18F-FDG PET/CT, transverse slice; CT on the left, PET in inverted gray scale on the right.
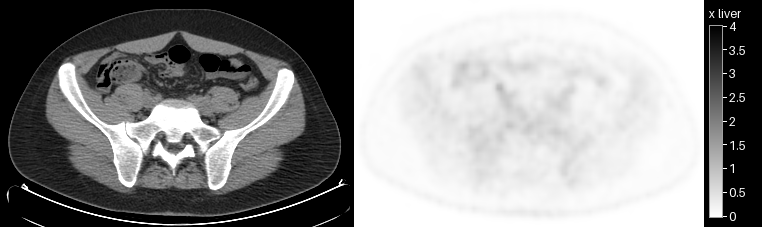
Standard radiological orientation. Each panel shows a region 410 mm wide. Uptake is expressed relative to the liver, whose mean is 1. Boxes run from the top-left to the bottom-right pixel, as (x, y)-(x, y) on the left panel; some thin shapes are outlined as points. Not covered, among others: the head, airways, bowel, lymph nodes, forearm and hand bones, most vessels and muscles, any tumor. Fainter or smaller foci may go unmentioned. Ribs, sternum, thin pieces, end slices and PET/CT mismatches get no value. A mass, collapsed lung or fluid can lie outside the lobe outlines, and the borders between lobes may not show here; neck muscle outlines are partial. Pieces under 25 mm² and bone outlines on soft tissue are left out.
Pelvic level.
| Structure | Location | Uptake |
|---|---|---|
| left iliac artery | (208, 87)-(214, 93) | - |
| right iliac artery | (144, 90)-(150, 97) | - |
| left iliac vein | (189, 95)-(211, 114) | about 0.7 x liver |
| right iliac vein | (144, 97)-(155, 107) | - |
| left paraspinal muscles | (177, 162)-(203, 188) | about 0.3 x liver |
| right paraspinal muscles | (140, 161)-(168, 187) | about 0.3 x liver |
| left gluteus maximus | (230, 152)-(279, 187) | about 0.2 x liver |
| right gluteus maximus | (68, 146)-(114, 185) | about 0.2 x liver |
| left gluteus medius | outline (295, 94) (301, 100) (303, 111) (299, 132) (287, 141) (236, 160) (235, 153) (241, 143) (277, 119) | about 0.2 x liver |
| right gluteus medius | (46, 95)-(111, 156) | about 0.3 x liver |
| left iliopsoas muscle | (209, 85)-(273, 127) | about 0.2 x liver |
| right iliopsoas muscle | (80, 83)-(143, 123) | about 0.3 x liver |
| left iliac bone | outline (283, 69) (293, 76) (284, 102) (270, 118) (238, 141) (230, 158) (225, 182) (216, 189) (210, 188) (207, 151) (225, 133) (245, 127) (263, 112) (276, 88) (278, 74) | about 0.5 x liver |
| right iliac bone | outline (68, 63) (73, 66) (76, 84) (90, 110) (108, 125) (123, 123) (125, 134) (138, 146) (141, 159) (131, 186) (123, 184) (119, 179) (108, 137) (84, 117) (62, 91) (59, 70) | about 0.5 x liver |
| sacrum | (126, 105)-(218, 150) and outline (158, 144) (171, 155) (180, 153) (189, 145) (192, 148) (193, 156) (181, 157) (173, 168) (159, 154) (154, 155) (153, 152) | about 0.6 x liver |